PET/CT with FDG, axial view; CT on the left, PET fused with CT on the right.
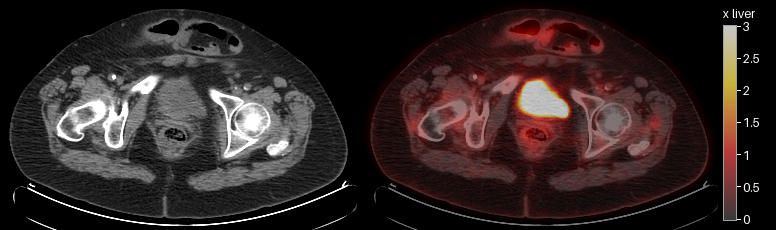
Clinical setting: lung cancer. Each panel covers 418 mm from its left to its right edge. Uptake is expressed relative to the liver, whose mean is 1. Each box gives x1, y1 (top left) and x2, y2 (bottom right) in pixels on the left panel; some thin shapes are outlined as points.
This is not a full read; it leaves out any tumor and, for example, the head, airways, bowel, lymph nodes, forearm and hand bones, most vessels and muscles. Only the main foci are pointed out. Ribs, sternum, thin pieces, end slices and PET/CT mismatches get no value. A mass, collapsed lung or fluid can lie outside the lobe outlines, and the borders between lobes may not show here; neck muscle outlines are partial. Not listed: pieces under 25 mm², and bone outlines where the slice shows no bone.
Pelvic level.
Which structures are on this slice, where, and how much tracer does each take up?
Outlined structures:
- Urinary bladder: x1=156 y1=78 x2=205 y2=117; peak above 3 times the liver's mean, the top of the scale
- Left femoral artery: x1=243 y1=83 x2=251 y2=90
- Right femoral artery: x1=108 y1=74 x2=114 y2=80
- Left femoral vein: x1=232 y1=87 x2=242 y2=95
- Right femoral vein: x1=116 y1=77 x2=123 y2=84
- Left gluteus maximus: x1=191 y1=153 x2=299 y2=191; mean uptake 0.2 times the liver's
- Right gluteus maximus: x1=53 y1=145 x2=151 y2=181; mean uptake 0.3 times the liver's
- Left iliopsoas: x1=250 y1=87 x2=275 y2=102; mean uptake 0.3 times the liver's
- Right iliopsoas: x1=83 y1=76 x2=105 y2=93; mean uptake 0.4 times the liver's
- Left hip bone around the acetabulum: outline 212,91 243,101 244,105 233,112 231,121 242,132 256,139 229,157 223,157 228,146 225,113 212,98; mean uptake 0.4 times the liver's
- Right acetabulum and ischium: x1=102 y1=98 x2=127 y2=148; mean uptake 0.4 times the liver's
- Right superior pubic ramus: x1=130 y1=76 x2=157 y2=94
- Left femur: x1=235 y1=102 x2=270 y2=137 and x1=268 y1=140 x2=286 y2=154; mean uptake 0.1 times the liver's
- Right femur: x1=57 y1=95 x2=114 y2=140; mean uptake 0.3 times the liver's